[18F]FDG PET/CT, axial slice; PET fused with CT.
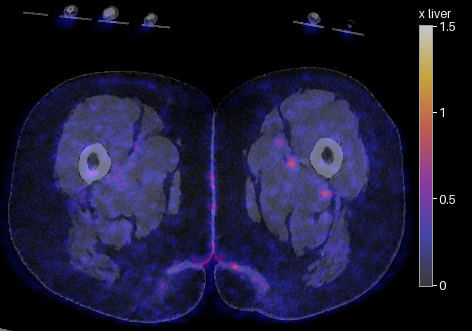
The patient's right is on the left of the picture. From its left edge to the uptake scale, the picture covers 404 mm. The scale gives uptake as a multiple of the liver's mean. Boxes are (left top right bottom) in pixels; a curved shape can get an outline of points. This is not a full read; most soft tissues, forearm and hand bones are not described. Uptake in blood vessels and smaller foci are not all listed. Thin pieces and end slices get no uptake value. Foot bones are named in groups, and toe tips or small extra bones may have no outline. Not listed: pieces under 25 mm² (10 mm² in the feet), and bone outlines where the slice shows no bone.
The slice passes through the thighs.
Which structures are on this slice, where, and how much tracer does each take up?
[{"structure": "right gluteus maximus", "location": "(75 223 114 277)", "uptake": "mean uptake 0.2 times the liver's"}, {"structure": "left femur", "location": "(309 136 342 176)", "uptake": "mean uptake 0.1 times the liver's"}, {"structure": "right femur", "location": "(79 142 110 182)", "uptake": "mean uptake 0.2 times the liver's"}]